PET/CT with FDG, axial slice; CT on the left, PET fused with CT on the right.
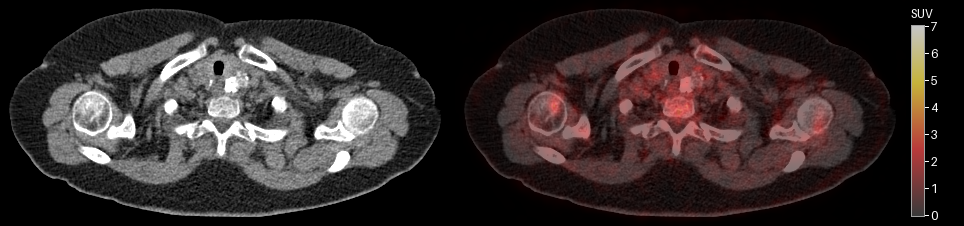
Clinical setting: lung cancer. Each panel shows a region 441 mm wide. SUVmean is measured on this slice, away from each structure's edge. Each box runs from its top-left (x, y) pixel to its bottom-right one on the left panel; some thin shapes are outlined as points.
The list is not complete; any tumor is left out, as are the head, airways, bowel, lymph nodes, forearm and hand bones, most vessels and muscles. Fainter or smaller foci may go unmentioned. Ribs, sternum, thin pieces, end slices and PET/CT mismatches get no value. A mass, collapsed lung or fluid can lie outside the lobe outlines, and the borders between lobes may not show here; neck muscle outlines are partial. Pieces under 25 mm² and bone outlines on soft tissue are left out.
Level of the thoracic inlet.
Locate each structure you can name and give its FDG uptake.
The left thyroid lobe is at (219, 55) to (239, 74). The right thyroid lobe is at (201, 54) to (218, 84). The left deep back muscles are at (227, 138) to (252, 160), SUVmean about 0.6. Right deep back muscles (192, 135) to (215, 157): SUVmean about 0.8. Left clavicle (240, 46) to (277, 71): SUVmean about 1.0. Right clavicle, outline (202, 46) (202, 55) (159, 83) (162, 71) (171, 61), SUVmean about 0.6. Left humerus, (340, 97) to (377, 136), SUVmean about 0.9. The right humerus is at (73, 92) to (112, 136), SUVmean about 1.0. Left scapula (315, 121) to (356, 142) and (330, 150) to (350, 170): SUVmean about 0.8. The right scapula is at (102, 115) to (135, 139) and (81, 146) to (109, 163), SUVmean about 1.0. Vertebrae (parts of two levels) (207, 96) to (239, 117) and (189, 121) to (215, 138) and (226, 122) to (254, 141) and (216, 132) to (231, 154): SUVmean about 2.2. Right ribs at (166, 101) to (177, 112) and (175, 121) to (199, 132). Left ribs: (272, 98) to (285, 111) and (243, 120) to (285, 140).